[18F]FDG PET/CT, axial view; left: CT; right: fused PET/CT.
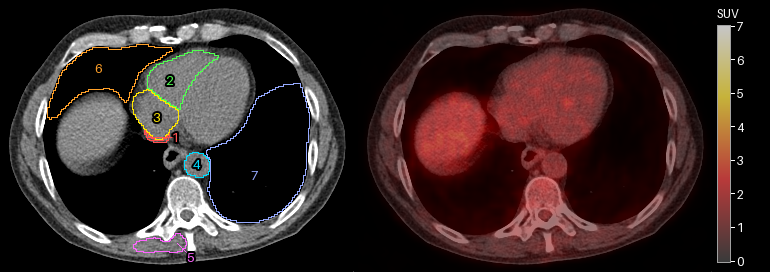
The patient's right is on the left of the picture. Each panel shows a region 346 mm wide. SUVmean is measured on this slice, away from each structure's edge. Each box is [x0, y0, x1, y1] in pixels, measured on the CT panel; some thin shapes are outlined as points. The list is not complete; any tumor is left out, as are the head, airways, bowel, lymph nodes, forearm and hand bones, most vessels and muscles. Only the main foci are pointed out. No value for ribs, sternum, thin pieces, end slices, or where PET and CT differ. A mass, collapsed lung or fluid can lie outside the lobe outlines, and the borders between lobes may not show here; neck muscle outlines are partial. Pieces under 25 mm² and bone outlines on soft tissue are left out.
Chest.
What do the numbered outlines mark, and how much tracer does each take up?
1: inferior vena cava
2: right ventricle, SUVmean 1.5
3: right atrium, SUVmean 1.8
4: aorta, SUVmean 1.6
5: right deep back muscles, SUVmean 0.9
6: right middle lobe, SUVmean 0.3
7: left lower lobe, SUVmean 0.4
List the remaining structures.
Right lower lobe: [44, 118, 169, 234]; SUVmean 0.7
Left upper lobe: outline 236,35 259,39 271,47 291,64 299,82 283,83 256,97 255,73 246,55 234,46 212,45 213,41; SUVmean 0.3
Myocardium: outline 219,56 237,56 248,66 251,94 237,128 217,142 203,142 196,139 184,123 181,104 196,76; SUVmean 1.5
Left ventricle: [189, 63, 243, 132]; SUVmean 1.6
Left deep back muscles: [195, 230, 243, 249]; SUVmean 1.0
Sternum: [161, 35, 181, 43]
Vertebrae (parts of two levels): [159, 176, 217, 240] and [186, 232, 194, 251]; SUVmean 1.8
Right ribs: [61, 44, 80, 65] and [36, 100, 46, 137] and [41, 160, 54, 199] and [138, 210, 167, 237] and [78, 224, 111, 242]
Left ribs: [270, 39, 299, 65] and [306, 89, 317, 120] and [309, 141, 315, 174] and [270, 195, 303, 228] and [205, 206, 237, 230]